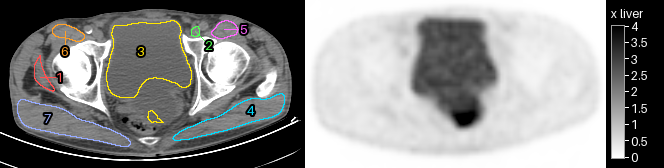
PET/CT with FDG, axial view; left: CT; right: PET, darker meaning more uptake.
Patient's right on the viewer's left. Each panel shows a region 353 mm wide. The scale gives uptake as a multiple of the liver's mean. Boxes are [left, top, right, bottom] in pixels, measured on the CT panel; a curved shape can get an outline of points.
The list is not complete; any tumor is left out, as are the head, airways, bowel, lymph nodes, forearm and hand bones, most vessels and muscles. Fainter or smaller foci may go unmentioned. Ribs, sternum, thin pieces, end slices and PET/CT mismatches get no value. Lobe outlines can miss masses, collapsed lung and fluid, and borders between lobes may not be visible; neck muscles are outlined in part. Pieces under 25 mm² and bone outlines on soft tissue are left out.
Pelvic level.
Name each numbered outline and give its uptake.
1: right gluteus minimus
2: left external iliac or femoral vein
3: urinary bladder, peak over 4 x liver, where the scale ends
4: left gluteus maximus, mean uptake 0.4 times the liver's
5: left iliopsoas, mean uptake 0.4 times the liver's
6: right iliopsoas, mean uptake 0.4 times the liver's
7: right gluteus maximus, mean uptake 0.4 times the liver's
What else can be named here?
Left external iliac or femoral artery: [199, 22, 208, 30]
Right external iliac or femoral artery: [84, 26, 91, 33]
Right external iliac or femoral vein: [92, 29, 102, 40]
Right gluteus medius: [12, 51, 35, 97]; mean uptake 0.4 times the liver's
Left hip bone around the acetabulum: outline 183,36 215,40 215,47 202,57 201,70 206,77 209,75 224,79 234,86 229,92 193,114 189,112 197,99 198,79 194,58 186,50; mean uptake 0.6 times the liver's
Right hip bone around the acetabulum: [62, 41, 110, 111]; mean uptake 0.6 times the liver's
Coccyx or lowest sacrum: [139, 137, 157, 144]
Left femur: [207, 41, 249, 84] and [257, 70, 276, 96]; mean uptake 0.2 times the liver's
Right femur: [52, 48, 90, 87]; mean uptake 0.3 times the liver's
On PET there is increased uptake at [107, 19, 190, 127], in or next to the urinary bladder (peak over 4 x liver, where the scale ends).